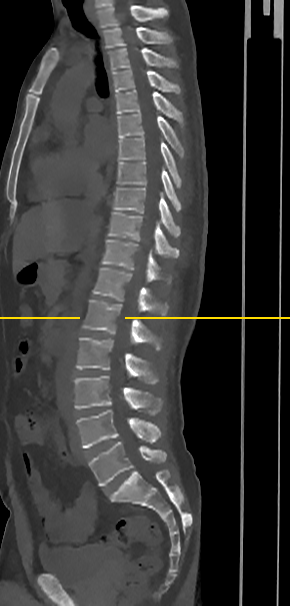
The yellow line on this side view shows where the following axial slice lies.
Level: L1.
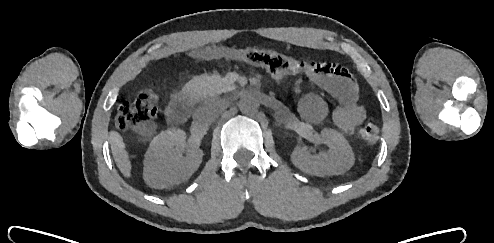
CT, axial slice, soft-tissue window.
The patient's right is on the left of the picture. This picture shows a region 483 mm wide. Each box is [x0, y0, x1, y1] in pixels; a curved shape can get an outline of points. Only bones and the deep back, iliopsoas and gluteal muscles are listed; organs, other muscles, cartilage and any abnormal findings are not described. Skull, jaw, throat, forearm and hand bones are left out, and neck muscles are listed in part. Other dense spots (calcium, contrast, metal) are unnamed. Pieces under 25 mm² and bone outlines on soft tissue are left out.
| Structure | Location |
|---|---|
| L1 | [218, 116, 277, 179] |
| left rib 9 | [379, 92, 389, 111] |
| left rib 10 | [377, 141, 386, 166] |
| left rib 11 | [331, 185, 350, 193] |
| left rib 12 | [294, 174, 307, 180] |
| right rib 9 | [103, 92, 115, 109] |
| right rib 10 | [103, 143, 112, 169] |
| right rib 11 | [145, 197, 162, 203] |
| right rib 12 | [186, 183, 198, 191] |
| left humerus | [439, 109, 460, 125] |
| right humerus | [19, 94, 59, 138] |
| left paraspinal muscles | [254, 169, 322, 217] |
| right paraspinal muscles | [171, 177, 241, 219] |
| right psoas muscle | [213, 143, 218, 159] |